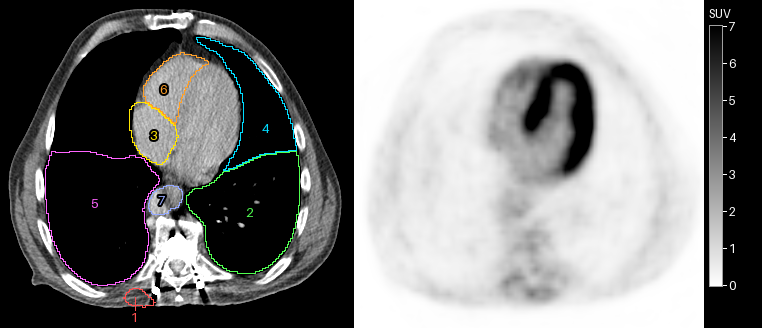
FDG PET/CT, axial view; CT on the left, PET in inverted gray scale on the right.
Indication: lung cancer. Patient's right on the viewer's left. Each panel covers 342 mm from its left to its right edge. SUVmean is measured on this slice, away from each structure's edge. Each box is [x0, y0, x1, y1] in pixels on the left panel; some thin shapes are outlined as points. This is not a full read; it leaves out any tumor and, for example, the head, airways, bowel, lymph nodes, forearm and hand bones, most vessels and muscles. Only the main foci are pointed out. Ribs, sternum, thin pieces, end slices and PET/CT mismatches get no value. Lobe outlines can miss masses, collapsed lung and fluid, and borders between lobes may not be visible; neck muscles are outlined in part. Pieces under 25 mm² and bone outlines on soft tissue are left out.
Thoracic level.
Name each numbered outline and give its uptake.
1: right paraspinal muscles, mean SUV 1.0
2: lower lobe of the left lung, mean SUV 0.5
3: right atrium, mean SUV 2.4
4: upper lobe of the left lung, mean SUV 0.5
5: lower lobe of the right lung, mean SUV 0.6
6: right ventricle, mean SUV 3.4
7: aorta, mean SUV 1.9
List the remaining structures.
Middle lobe of the right lung: [51, 29, 181, 157]; mean SUV 0.4
Heart muscle: outline 209,63 224,66 233,75 242,105 238,144 233,153 216,167 211,162 225,147 233,128 233,94 222,74 209,71 202,78 195,107 182,126 181,136 176,125 180,103 191,78; above the display maximum of SUV 7
Left atrium: [172, 140, 210, 177]; mean SUV 2.6
Left ventricle: [182, 72, 232, 161]; mean SUV 4.7
Left paraspinal muscles: [211, 283, 236, 294]
Sternum: [151, 14, 186, 29]
Vertebrae (parts of three levels): [154, 217, 201, 274] and [162, 275, 190, 290] and [175, 295, 182, 301]; mean SUV 1.9
Right ribs: [46, 117, 55, 150] and [35, 169, 44, 201] and [39, 220, 51, 254] and [137, 258, 151, 279] and outline 63,275 70,275 94,291 104,294 102,296 89,296 82,293 69,285
Left ribs: [262, 63, 281, 93] and [294, 125, 304, 150] and [300, 169, 308, 190] and [297, 208, 307, 234] and [199, 256, 231, 279] and [256, 259, 288, 284]